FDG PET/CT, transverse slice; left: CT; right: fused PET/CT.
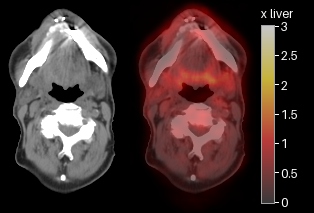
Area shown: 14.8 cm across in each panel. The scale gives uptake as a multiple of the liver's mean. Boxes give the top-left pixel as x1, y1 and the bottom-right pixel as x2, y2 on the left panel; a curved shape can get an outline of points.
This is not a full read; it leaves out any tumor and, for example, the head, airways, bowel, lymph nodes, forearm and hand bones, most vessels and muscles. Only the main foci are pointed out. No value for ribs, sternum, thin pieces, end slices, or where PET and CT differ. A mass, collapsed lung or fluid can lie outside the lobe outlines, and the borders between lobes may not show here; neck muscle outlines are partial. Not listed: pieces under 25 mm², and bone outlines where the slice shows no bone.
Level of the middle cervical spine.
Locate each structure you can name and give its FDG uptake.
On this slice:
Cervical vertebrae (parts of three levels): x1=61 y1=104 x2=75 y2=108 and x1=42 y1=107 x2=81 y2=133 and x1=89 y1=119 x2=94 y2=125 and outline 89,123 93,128 90,136 87,139 79,139 70,146 70,158 65,154 57,156 63,149 63,140 59,134 53,133 47,137 43,133 43,128 47,127 55,131 56,129 68,138